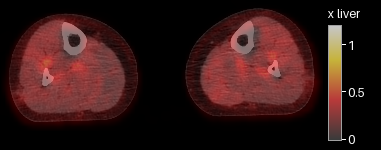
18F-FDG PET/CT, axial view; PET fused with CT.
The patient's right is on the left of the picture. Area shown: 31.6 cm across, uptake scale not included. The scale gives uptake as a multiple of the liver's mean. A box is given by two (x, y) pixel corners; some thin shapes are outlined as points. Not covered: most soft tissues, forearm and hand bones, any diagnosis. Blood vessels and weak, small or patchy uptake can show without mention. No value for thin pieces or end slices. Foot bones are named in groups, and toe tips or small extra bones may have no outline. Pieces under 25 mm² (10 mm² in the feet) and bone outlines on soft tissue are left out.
Lower legs.
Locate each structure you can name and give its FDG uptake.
Left fibula at (268, 60)-(279, 76). The right fibula is at (42, 68)-(52, 85). The left tibia is at (230, 21)-(253, 54), mean uptake 0.1 times the liver's. Right tibia (61, 22)-(86, 55): mean uptake 0.1 times the liver's.